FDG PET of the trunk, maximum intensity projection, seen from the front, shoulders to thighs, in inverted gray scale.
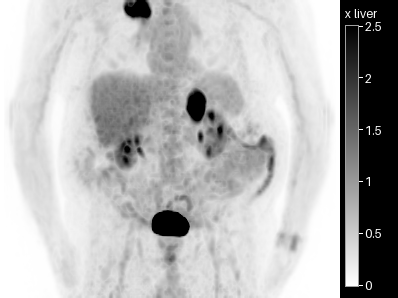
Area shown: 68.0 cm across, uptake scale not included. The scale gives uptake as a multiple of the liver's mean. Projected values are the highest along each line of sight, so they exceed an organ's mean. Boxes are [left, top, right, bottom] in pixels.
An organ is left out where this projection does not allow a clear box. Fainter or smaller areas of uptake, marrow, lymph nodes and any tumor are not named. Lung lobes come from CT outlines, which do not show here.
| Structure | Location | Uptake |
|---|---|---|
| heart | [143, 39, 211, 88] | peak uptake 1.1 times the liver's mean |
| spleen | [192, 73, 243, 123] | projected value about 0.8 x the liver's mean |
| liver | [87, 74, 188, 153] | projected value about 1.2 x the liver's mean |
| left kidney | [196, 109, 228, 168] | peak above 2.5 times the liver's mean, the top of the scale |
| right kidney | [111, 135, 143, 175] | peak above 2.5 times the liver's mean, the top of the scale |
| urinary bladder | [150, 209, 189, 238] | peak above 2.5 times the liver's mean, the top of the scale |
An area of increased uptake lies in the right lung field, in or next to the right upper lobe, covering [123, 0, 151, 23]; peak above 2.5 times the liver's mean, the top of the scale.
Further areas of uptake project over the abdomen or pelvis at [185, 89, 205, 123]; peak above 2.5 times the liver's mean, the top of the scale.